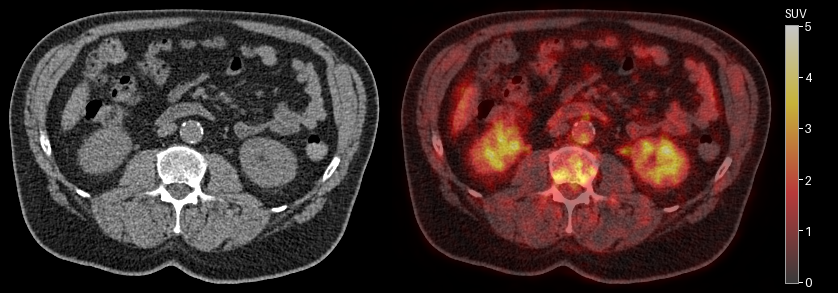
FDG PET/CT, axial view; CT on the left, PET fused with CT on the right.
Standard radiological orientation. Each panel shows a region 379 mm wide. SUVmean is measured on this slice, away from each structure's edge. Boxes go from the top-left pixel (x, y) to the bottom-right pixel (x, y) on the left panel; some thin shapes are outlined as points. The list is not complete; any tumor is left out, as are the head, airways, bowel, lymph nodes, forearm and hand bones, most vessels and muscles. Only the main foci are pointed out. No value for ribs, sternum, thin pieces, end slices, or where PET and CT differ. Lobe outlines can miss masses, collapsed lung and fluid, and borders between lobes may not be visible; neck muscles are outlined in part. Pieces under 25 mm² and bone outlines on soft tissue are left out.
The slice passes through the abdomen.
| Structure | Location | Uptake |
|---|---|---|
| left kidney | (240, 137) to (296, 185) | SUVmean about 2.9 |
| right kidney | (79, 128) to (131, 173) | SUVmean about 3.0 |
| liver | (62, 82) to (88, 128) | SUVmean about 1.9 |
| aorta | (179, 119) to (202, 142) | SUVmean about 1.9 |
| inferior vena cava | (157, 123) to (176, 136) | - |
| left deep back muscles | (185, 203) to (259, 249) | SUVmean about 0.7 |
| right deep back muscles | (97, 199) to (171, 244) | SUVmean about 0.8 |
| left psoas | (208, 154) to (239, 190) | SUVmean about 0.7 |
| right psoas | (122, 149) to (155, 187) | SUVmean about 0.9 |
| vertebra | outline (180, 146) (193, 149) (200, 156) (203, 174) (198, 187) (211, 198) (197, 196) (196, 202) (185, 202) (179, 209) (179, 230) (174, 232) (176, 206) (162, 199) (161, 193) (149, 193) (162, 188) (172, 199) (182, 200) (196, 190) (185, 182) (163, 181) (157, 170) (164, 152) | SUVmean about 2.5 |
| right ribs | (40, 131) to (50, 153) and (77, 189) to (88, 196) | - |
| left ribs | (323, 156) to (339, 179) and (272, 205) to (285, 210) | - |
On PET there is increased uptake at (271, 147) to (278, 153), in or next to the left kidney (peak SUV 4.5 in this picture).